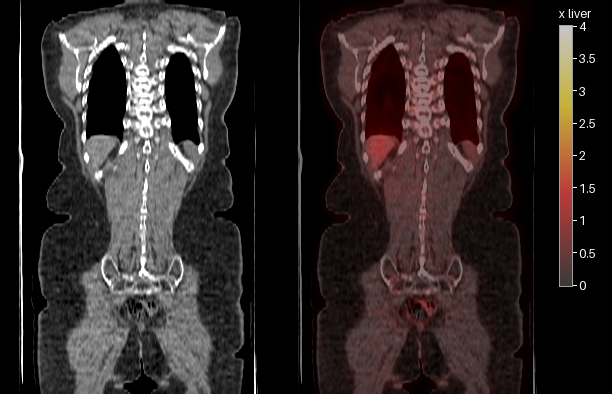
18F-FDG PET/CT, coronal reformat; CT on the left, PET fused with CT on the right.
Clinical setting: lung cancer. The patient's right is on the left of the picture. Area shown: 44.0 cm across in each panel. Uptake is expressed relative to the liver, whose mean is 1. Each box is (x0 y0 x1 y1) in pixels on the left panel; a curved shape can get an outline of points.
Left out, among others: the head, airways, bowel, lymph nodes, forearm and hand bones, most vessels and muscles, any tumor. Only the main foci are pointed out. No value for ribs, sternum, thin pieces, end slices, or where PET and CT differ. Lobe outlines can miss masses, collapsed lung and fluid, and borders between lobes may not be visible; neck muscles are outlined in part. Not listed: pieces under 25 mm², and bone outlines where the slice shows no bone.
The plane lies in the back part of the trunk.
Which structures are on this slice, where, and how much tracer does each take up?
[{"structure": "liver", "location": "(87 134 116 168)", "uptake": "mean uptake on this slice 1.0 times the whole liver's mean"}, {"structure": "lower lobe of the left lung", "location": "(164 53 198 140)", "uptake": "about 0.4 x liver"}, {"structure": "lower lobe of the right lung", "location": "(87 63 125 140)", "uptake": "about 0.4 x liver"}, {"structure": "upper lobe of the left lung", "location": "(179 53 186 58)"}, {"structure": "upper lobe of the right lung", "location": "(92 47 119 74)"}, {"structure": "spleen", "location": "(183 141 196 155)"}, {"structure": "left paraspinal muscles", "location": "(147 144 182 271) and (147 25 164 65) and (158 131 165 140)", "uptake": "about 0.3 x liver"}, {"structure": "right paraspinal muscles", "location": "(107 147 143 271) and (122 25 141 62)", "uptake": "about 0.3 x liver"}, {"structure": "left gluteus maximus", "location": "(156 269 209 393)", "uptake": "about 0.2 x liver"}, {"structure": "right gluteus maximus", "location": "(68 263 126 393)", "uptake": "about 0.3 x liver"}, {"structure": "left iliac bone", "location": "(168 256 182 284)", "uptake": "about 0.2 x liver"}, {"structure": "right iliac bone", "location": "(102 256 117 284)", "uptake": "about 0.3 x liver"}, {"structure": "sacrum", "location": "(111 260 172 293)", "uptake": "about 0.2 x liver"}, {"structure": "left scapula", "location": "outline 221,28 224,28 222,37 220,38 218,43 215,43 212,49 210,49 207,53 205,59 207,77 204,77 204,59 206,50 203,46 193,46 192,43 189,43 189,41 187,40 188,34 195,44 213,44 218,37"}, {"structure": "right scapula", "location": "outline 60,34 64,34 66,43 69,44 70,47 75,47 76,50 78,47 86,47 86,49 81,49 80,52 77,53 79,63 77,80 80,81 80,90 77,90 76,87 76,69 78,68 76,53 73,52 72,49 67,49 65,44 60,40 and (88 41 96 49)"}, {"structure": "vertebrae (parts of 15 levels)", "location": "(143 34 145 40) and (143 44 145 52) and (125 44 129 52) and (140 53 146 65) and (126 59 132 68) and (155 59 161 68) and (134 66 149 77) and (129 75 159 90) and (130 91 160 105) and (129 106 161 121) and (154 119 162 127) and (129 122 152 137) and (134 138 138 143) and (155 138 158 143) and (142 141 150 152) and (136 153 139 158) and (145 159 149 171) and (143 178 146 193) and (141 197 146 212) and (140 216 145 230) and (140 231 144 243) and (142 247 144 252)"}, {"structure": "right ribs", "location": "outline 107,38 115,38 115,40 113,40 112,43 107,43 106,46 103,46 102,49 99,50 99,52 96,52 95,55 93,55 92,58 89,59 89,62 89,56 91,55 93,50 97,50 100,44 102,44 103,41 106,41 and (117 44 124 49) and (122 56 127 65) and (84 66 89 77) and (126 72 130 80) and (83 81 88 90) and (127 84 130 96) and (82 97 86 105) and (126 100 130 108) and (82 113 85 124) and (123 119 130 127) and (81 131 85 143) and (120 141 126 152) and (84 153 87 162) and (95 172 100 180)"}, {"structure": "left ribs", "location": "(180 38 183 40) and (168 44 181 52) and (183 50 196 62) and (161 56 168 65) and (193 66 200 77) and (158 72 164 80) and (195 84 200 93) and (158 88 163 93) and (197 100 201 112) and (159 100 165 108) and (199 119 202 127) and (162 119 170 127) and (199 144 203 152) and outline 169,144 174,144 182,159 188,159 188,162 192,163 193,168 191,171 187,171 186,166 183,165 181,159 177,158 176,155 173,155"}]